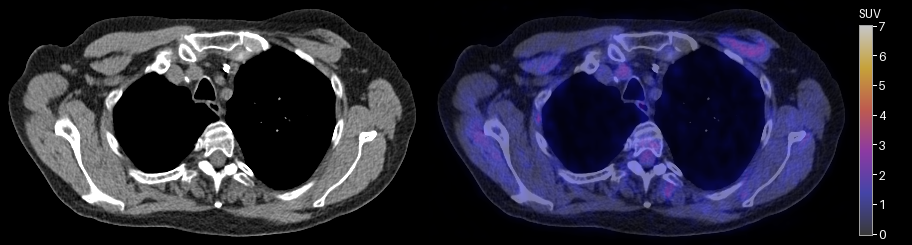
[18F]FDG PET/CT, axial view; left: CT; right: fused PET/CT.
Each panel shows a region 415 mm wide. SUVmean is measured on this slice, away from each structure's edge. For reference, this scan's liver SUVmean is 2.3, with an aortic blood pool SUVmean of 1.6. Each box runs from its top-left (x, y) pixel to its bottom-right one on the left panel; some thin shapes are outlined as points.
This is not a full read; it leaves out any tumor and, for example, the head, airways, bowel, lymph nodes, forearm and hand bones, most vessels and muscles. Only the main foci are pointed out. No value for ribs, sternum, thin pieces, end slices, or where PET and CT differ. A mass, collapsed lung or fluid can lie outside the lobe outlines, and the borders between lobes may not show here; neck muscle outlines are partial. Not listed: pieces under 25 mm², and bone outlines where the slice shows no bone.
The slice passes through the chest.
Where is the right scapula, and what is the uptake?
Outline (65, 115) (79, 132) (81, 160) (88, 175) (100, 190) (120, 200) (122, 206) (105, 200) (91, 202) (83, 197) (89, 191) (89, 185) (69, 142) (54, 128) (56, 121); SUVmean 1.1.
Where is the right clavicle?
At (176, 42) to (195, 61).
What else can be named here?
Left ribs: (255, 36) to (269, 49) and (295, 48) to (314, 63) and (331, 76) to (341, 96) and (331, 120) to (341, 147) and (237, 162) to (253, 176) and (281, 184) to (312, 198)
Right upper lobe: (114, 73) to (217, 170); SUVmean 0.4, well below the liver
Left scapula: outline (369, 131) (374, 131) (375, 136) (362, 144) (359, 157) (350, 173) (327, 193) (321, 205) (314, 205) (349, 170) (358, 154) (360, 133)
Right ribs: (145, 53) to (169, 73) and (107, 91) to (121, 109) and (107, 133) to (120, 155) and (195, 139) to (202, 149) and (130, 166) to (184, 183)
Left upper lobe: (225, 48) to (334, 187); SUVmean 0.4, well below the liver
Right deep back muscles: (178, 176) to (212, 203); SUVmean 0.9
Left clavicle: (238, 51) to (243, 57)
Sternum: (186, 32) to (243, 51)
Vertebrae (parts of three levels): (202, 120) to (230, 136) and (204, 136) to (233, 156) and (199, 160) to (224, 192) and (225, 164) to (253, 186) and (182, 170) to (195, 180) and (214, 201) to (220, 207); SUVmean 1.7
Left deep back muscles: (222, 181) to (255, 206); SUVmean 1.3